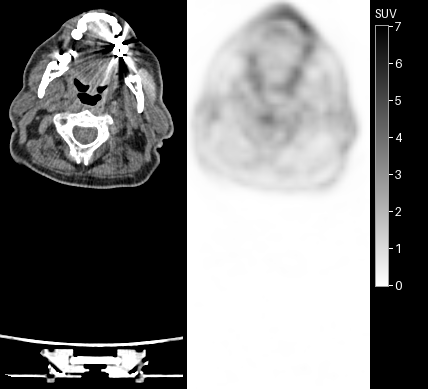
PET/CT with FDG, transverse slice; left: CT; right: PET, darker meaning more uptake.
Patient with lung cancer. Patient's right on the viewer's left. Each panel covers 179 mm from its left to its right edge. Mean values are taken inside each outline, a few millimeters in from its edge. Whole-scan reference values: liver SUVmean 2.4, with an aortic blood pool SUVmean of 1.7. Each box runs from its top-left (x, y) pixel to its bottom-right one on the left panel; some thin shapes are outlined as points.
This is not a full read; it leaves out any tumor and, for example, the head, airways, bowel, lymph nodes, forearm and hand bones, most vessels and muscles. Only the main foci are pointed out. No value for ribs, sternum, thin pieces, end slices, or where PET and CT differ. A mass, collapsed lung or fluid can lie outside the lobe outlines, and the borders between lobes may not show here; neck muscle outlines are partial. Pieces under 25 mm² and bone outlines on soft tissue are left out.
Level of the upper cervical spine.
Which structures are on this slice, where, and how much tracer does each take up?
Cervical vertebra: (53, 111) to (112, 163); mean SUV 2.4
A focus of increased uptake lies at the level of the upper neck, over 4 cm in front of the spine, at (84, 8) to (125, 36); SUV up to 5.0 here. There is a focus of increased uptake at the level of the upper neck, left of the midline, in front of the spine (SUV up to 3.7 here), at (99, 69) to (112, 90). Focal uptake at the level of the upper neck, over 4 cm in front of the spine, left of the midline, at (117, 44) to (124, 52): SUV up to 3.6 here.